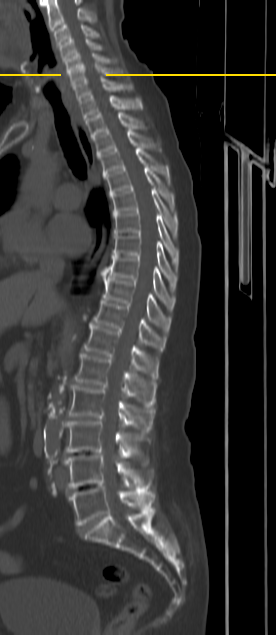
Sagittal CT along the spine; the yellow line, broken over the vertebra, marks the level of the next picture.
The line crosses the C6 vertebral body.
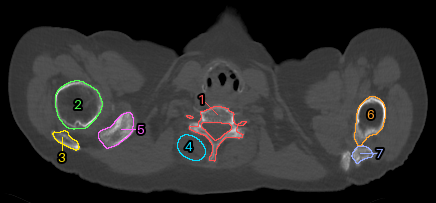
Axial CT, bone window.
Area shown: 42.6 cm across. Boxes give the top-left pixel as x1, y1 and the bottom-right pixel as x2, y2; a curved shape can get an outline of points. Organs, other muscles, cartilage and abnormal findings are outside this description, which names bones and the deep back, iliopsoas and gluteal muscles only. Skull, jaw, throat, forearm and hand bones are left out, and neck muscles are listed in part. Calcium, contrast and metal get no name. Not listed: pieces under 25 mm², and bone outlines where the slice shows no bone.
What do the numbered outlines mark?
1: C6 vertebra
2: right humerus
3: right scapula
4: right deep back muscles (part)
5: right clavicle
6: left humerus
7: left scapula
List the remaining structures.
Part of C7: x1=237 y1=128 x2=243 y2=133
Left clavicle: x1=341 y1=151 x2=350 y2=168
Left deep back muscles (part): x1=221 y1=141 x2=251 y2=164